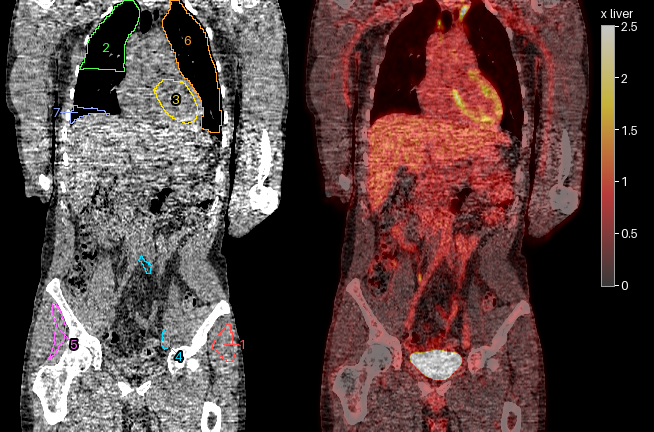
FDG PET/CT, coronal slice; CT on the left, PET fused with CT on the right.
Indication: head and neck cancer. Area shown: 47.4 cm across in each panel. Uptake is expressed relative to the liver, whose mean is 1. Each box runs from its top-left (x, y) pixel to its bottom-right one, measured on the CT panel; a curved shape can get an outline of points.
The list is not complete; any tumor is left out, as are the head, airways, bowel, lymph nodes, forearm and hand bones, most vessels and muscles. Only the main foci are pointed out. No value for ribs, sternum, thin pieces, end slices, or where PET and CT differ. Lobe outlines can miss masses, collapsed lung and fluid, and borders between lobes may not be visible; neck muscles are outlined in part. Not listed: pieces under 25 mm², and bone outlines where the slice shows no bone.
The plane lies in the middle of the trunk.
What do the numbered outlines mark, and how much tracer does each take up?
1: left gluteus medius, mean uptake 0.2 times the liver's
2: right upper lobe, mean uptake 0.2 times the liver's outside the focus
3: left ventricle, mean uptake 1.0 times the liver's
4: left iliac or femoral vein, mean uptake 0.9 times the liver's
5: right gluteus minimus, mean uptake 0.2 times the liver's
6: left upper lobe, mean uptake 0.2 times the liver's
7: right lower lobe
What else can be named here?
Urinary bladder: (118, 362) to (153, 374); peak above 2.5 times the liver's mean, the top of the scale
Gallbladder: (98, 177) to (106, 182)
Liver: (65, 116) to (205, 216); mean uptake on this slice 1.0 times the whole liver's mean
Left lower lobe: (213, 133) to (219, 140)
Right middle lobe: (73, 69) to (124, 115); mean uptake 0.2 times the liver's
Pancreas: (124, 177) to (141, 195) and (150, 170) to (167, 186); mean uptake 0.7 times the liver's
Stomach: (171, 146) to (200, 176); mean uptake 0.7 times the liver's
Myocardium: outline (173, 75) (179, 75) (187, 79) (199, 95) (199, 100) (202, 103) (202, 118) (196, 125) (188, 128) (182, 128) (164, 121) (153, 106) (153, 95) (155, 95) (164, 112) (177, 122) (188, 124) (194, 122) (197, 118) (198, 105) (194, 95) (185, 82) (170, 78); mean uptake 1.0 times the liver's
Right atrium: (117, 73) to (152, 115); mean uptake 0.8 times the liver's
Right ventricle: (133, 103) to (167, 123); mean uptake 0.8 times the liver's
Aorta: (141, 34) to (164, 62) and (143, 69) to (158, 84) and (141, 228) to (148, 239); mean uptake 0.8 times the liver's
Left common iliac artery: (145, 249) to (152, 266)
Left iliac artery: (163, 316) to (167, 330)
Right iliac artery: outline (141, 249) (142, 252) (130, 272) (119, 298) (114, 305) (111, 305) (111, 300) (118, 284) (123, 279) (128, 265) (134, 258) (135, 253) (138, 253) (139, 250) (140, 252)
Right iliac vein: (106, 309) to (112, 328)
Right common iliac vein: (128, 256) to (131, 261)
Pulmonary artery: (150, 48) to (172, 65); mean uptake 0.9 times the liver's
Right gluteus medius: (31, 296) to (52, 367); mean uptake 0.3 times the liver's
Left gluteus minimus: (208, 319) to (223, 346) and (212, 353) to (217, 362); mean uptake 0.3 times the liver's
Left iliopsoas: (165, 288) to (214, 343) and (194, 370) to (208, 400); mean uptake 0.2 times the liver's
Right iliopsoas: (63, 262) to (113, 334); mean uptake 0.2 times the liver's
Left hip bone around the acetabulum: outline (220, 300) (224, 300) (227, 303) (228, 312) (224, 312) (214, 319) (206, 332) (205, 342) (188, 354) (182, 367) (171, 372) (166, 367) (166, 363) (172, 347) (190, 346) (196, 332) (212, 314); mean uptake 0.4 times the liver's
Left pubic bone: (136, 381) to (150, 396)
Right ilium and acetabulum: outline (53, 278) (58, 280) (61, 295) (84, 330) (98, 340) (102, 360) (99, 368) (94, 367) (93, 357) (88, 355) (86, 350) (77, 346) (70, 346) (68, 343) (70, 329) (56, 300) (46, 290) (48, 283); mean uptake 0.4 times the liver's
Right pubic bone: (118, 381) to (130, 396)
Left femur: (201, 400) to (220, 431) and (186, 356) to (197, 369); mean uptake 0.2 times the liver's
Right femur: (32, 346) to (91, 424); mean uptake 0.2 times the liver's
Left humerus: (249, 127) to (270, 200) and (239, 0) to (257, 8); mean uptake 0.2 times the liver's
Right humerus: (34, 0) to (55, 9) and (39, 174) to (48, 189); mean uptake 0.1 times the liver's
Left scapula: (229, 0) to (243, 12); mean uptake 0.4 times the liver's
Vertebra: (143, 0) to (155, 5)
Right ribs: (101, 7) to (111, 17) and (85, 35) to (87, 43) and (76, 66) to (78, 75) and (70, 88) to (73, 97) and (66, 110) to (69, 119) and (62, 126) to (65, 138) and (63, 152) to (66, 164) and (61, 182) to (64, 191) and (60, 204) to (63, 208)
Left ribs: (186, 0) to (195, 14) and (207, 28) to (211, 37) and (217, 62) to (219, 71) and (221, 85) to (223, 96) and (224, 111) to (227, 122) and (222, 133) to (225, 147) and (216, 167) to (219, 181) and (213, 198) to (217, 208)
On PET there is increased uptake at (110, 350) to (161, 378), in or next to the urinary bladder (peak above 2.5 times the liver's mean, the top of the scale). The bladder's uptake reaches beyond its CT outline.
There is a focus of increased uptake in the chest, left of the midline, next to the left upper lobe (peak above 2.5 times the liver's mean, the top of the scale), at (159, 6) to (167, 20). A focus of increased uptake lies at the edge of the right upper lobe, at (137, 21) to (139, 25); peak uptake 2.0 times the liver's mean.